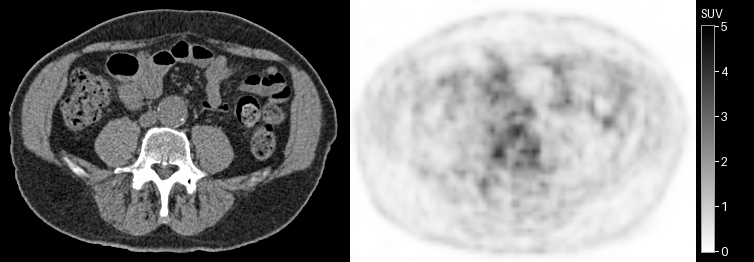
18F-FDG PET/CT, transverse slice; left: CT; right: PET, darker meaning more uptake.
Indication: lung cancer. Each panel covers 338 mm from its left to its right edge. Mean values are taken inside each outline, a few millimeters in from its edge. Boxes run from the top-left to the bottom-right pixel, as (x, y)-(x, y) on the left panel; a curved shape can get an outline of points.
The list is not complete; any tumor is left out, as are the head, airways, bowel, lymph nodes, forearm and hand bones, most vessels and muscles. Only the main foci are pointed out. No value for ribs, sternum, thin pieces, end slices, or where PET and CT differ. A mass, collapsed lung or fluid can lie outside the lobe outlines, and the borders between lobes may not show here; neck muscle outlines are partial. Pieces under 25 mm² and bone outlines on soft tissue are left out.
Lower abdomen, at the iliac crests.
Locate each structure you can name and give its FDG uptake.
[{"structure": "aorta", "location": "(158, 97)-(187, 125)", "uptake": "SUVmean 2.2"}, {"structure": "inferior vena cava", "location": "(140, 111)-(157, 127)"}, {"structure": "left deep back muscles", "location": "(171, 184)-(231, 233)", "uptake": "SUVmean 0.9"}, {"structure": "right deep back muscles", "location": "(95, 181)-(157, 233)", "uptake": "SUVmean 0.9"}, {"structure": "left psoas", "location": "(192, 126)-(230, 170)", "uptake": "SUVmean 1.0"}, {"structure": "right psoas", "location": "(97, 118)-(139, 165)", "uptake": "SUVmean 1.1"}, {"structure": "right ilium", "location": "(63, 157)-(86, 176)"}, {"structure": "vertebra", "location": "outline (155, 128) (167, 128) (185, 135) (191, 163) (203, 174) (194, 181) (191, 191) (179, 180) (171, 184) (165, 216) (160, 214) (160, 189) (153, 180) (144, 180) (137, 188) (131, 171) (115, 173) (115, 169) (128, 168) (137, 162) (144, 137)", "uptake": "SUVmean 2.5"}]